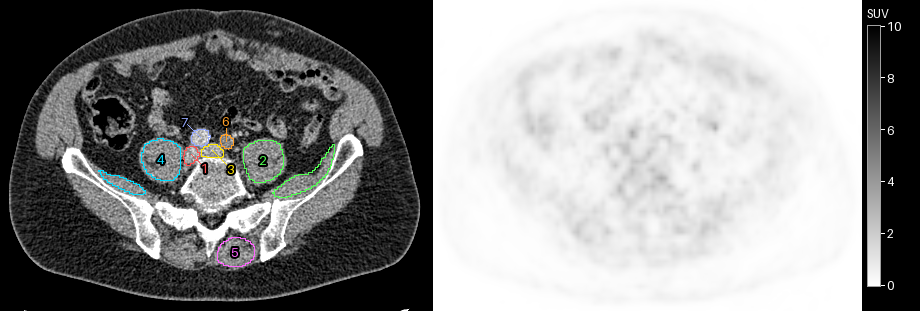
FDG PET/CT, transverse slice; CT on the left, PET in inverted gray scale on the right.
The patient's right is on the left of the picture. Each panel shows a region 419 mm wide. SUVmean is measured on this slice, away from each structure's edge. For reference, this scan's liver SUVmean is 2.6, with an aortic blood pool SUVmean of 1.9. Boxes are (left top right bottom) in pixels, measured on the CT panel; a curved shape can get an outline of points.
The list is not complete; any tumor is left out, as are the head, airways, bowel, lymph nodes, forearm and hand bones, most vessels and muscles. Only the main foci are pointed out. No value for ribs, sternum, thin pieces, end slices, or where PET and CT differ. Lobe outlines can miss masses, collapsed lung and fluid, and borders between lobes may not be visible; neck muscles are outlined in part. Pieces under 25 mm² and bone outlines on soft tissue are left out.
The slice passes through the pelvis.
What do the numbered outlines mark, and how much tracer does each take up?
1: right common iliac vein
2: left psoas and iliacus, SUVmean 0.7
3: left common iliac vein
4: right psoas and iliacus, SUVmean 0.7
5: left deep back muscles, SUVmean 0.9
6: left common iliac artery
7: right iliac artery, SUVmean 2.0, below the liver
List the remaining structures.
Right deep back muscles: (164 234 202 266); SUVmean 0.7
Right gluteus maximus: (124 246 131 250)
Left gluteus medius: outline 354,161 359,161 360,173 350,200 310,233 289,236 289,224 298,210 324,192; SUVmean 0.6
Right gluteus medius: outline 69,175 82,178 116,200 130,215 133,231 124,234 94,213 67,183; SUVmean 0.6
Left ilium: outline 346,134 359,140 362,153 342,173 291,212 283,229 285,245 273,256 261,260 261,234 271,222 274,201 296,200 310,194 329,173 338,141; SUVmean 1.1
Right ilium: outline 67,147 79,149 94,173 109,186 150,204 150,222 160,240 159,257 155,259 138,245 134,218 119,199 85,177 64,169 63,155; SUVmean 1.1
Sacrum: outline 158,201 178,209 193,210 197,222 209,231 222,226 232,210 258,203 270,203 270,209 247,231 228,226 208,253 197,226 175,226 166,222 157,209 152,208 and (203 207 220 211); SUVmean 0.9
Vertebra: (181 160 245 205); SUVmean 1.6